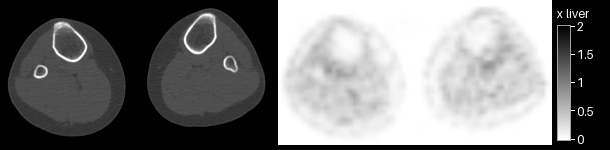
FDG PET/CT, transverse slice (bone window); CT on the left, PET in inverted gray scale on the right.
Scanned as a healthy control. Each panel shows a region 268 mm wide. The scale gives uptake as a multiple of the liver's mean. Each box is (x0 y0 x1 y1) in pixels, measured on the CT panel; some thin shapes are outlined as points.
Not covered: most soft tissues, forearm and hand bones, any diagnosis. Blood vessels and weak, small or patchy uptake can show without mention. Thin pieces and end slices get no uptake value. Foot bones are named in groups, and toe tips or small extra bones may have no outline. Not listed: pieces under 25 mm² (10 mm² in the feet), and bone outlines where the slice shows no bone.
The slice passes through the lower legs.
The left fibula is at (223 55 237 72). The right fibula is at (33 64 47 78). Left tibia (183 12 217 55): mean uptake 0.1 times the liver's. The right tibia is at (52 21 87 63), mean uptake 0.1 times the liver's.